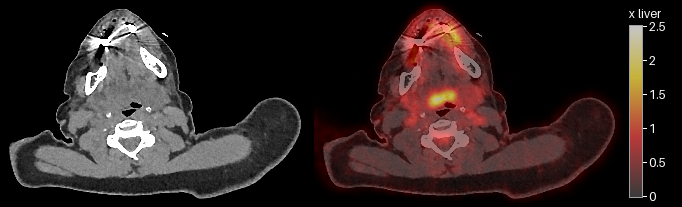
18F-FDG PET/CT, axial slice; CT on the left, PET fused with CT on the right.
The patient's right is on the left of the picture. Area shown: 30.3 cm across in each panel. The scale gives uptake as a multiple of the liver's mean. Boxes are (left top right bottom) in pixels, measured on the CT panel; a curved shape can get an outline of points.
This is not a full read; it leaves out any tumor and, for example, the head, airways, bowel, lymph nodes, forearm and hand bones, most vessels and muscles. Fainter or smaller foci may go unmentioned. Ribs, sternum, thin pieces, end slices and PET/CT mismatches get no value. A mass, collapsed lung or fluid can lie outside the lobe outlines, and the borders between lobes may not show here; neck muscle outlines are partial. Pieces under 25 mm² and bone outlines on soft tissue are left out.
Level of the middle cervical spine.
Outlined structures:
Cervical vertebrae (parts of two levels): (119 120 134 125) and (107 122 154 156)
Focal uptake at the level of the middle of the neck, near the midline, in front of the spine, at (116 91 141 105): peak uptake 2.2 times the liver's mean. There is a focus of increased uptake at the level of the middle of the neck, over 4 cm in front of the spine (peak uptake 1.8 times the liver's mean), at (135 28 146 42).